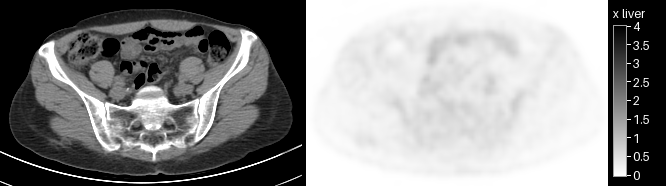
FDG PET/CT, axial slice; CT on the left, PET in inverted gray scale on the right.
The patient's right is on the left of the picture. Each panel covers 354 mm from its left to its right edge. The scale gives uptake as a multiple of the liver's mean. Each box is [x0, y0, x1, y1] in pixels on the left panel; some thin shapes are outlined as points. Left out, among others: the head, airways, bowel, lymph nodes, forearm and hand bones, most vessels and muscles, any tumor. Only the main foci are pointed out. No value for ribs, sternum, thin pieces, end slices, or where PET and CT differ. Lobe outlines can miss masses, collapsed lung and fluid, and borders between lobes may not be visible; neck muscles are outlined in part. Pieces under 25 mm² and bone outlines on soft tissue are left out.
Pelvis.
Right iliac artery: [114, 77, 122, 85]. Left iliac vein at [175, 84, 192, 94]. Right iliac vein at [110, 86, 124, 98]. Left deep back muscles at [161, 149, 180, 158]. Right deep back muscles: [123, 148, 150, 159]. Left gluteus maximus, outline 247,107 255,109 256,115 246,127 215,145 198,148 219,122, mean uptake 0.2 times the liver's. Right gluteus maximus, [49, 118, 96, 148], mean uptake 0.2 times the liver's. The left gluteus medius is at [217, 52, 266, 117], mean uptake 0.2 times the liver's. Right gluteus medius [33, 73, 90, 129]: mean uptake 0.2 times the liver's. Left gluteus minimus at [227, 62, 250, 85]. Right gluteus minimus at [42, 62, 69, 89]. The left iliopsoas is at outline 237,46 239,51 231,67 207,90 201,90 200,81 193,83 180,76 180,66 184,60 198,59 207,73 225,61, mean uptake 0.3 times the liver's. The right iliopsoas is at [62, 62, 114, 98], mean uptake 0.3 times the liver's. Left ilium, outline 242,30 251,32 256,37 249,47 246,63 221,87 212,122 205,134 195,141 199,101 236,61 243,43, mean uptake 0.6 times the liver's. Right ilium, outline 49,42 53,42 54,57 67,77 83,92 102,103 115,149 108,150 99,142 82,98 70,85 52,74 47,60 40,55 40,48, mean uptake 0.5 times the liver's. Sacrum, [106, 97, 197, 159], mean uptake 0.6 times the liver's. Vertebra: [142, 87, 158, 91].